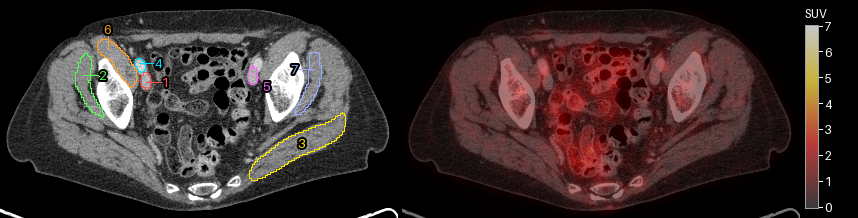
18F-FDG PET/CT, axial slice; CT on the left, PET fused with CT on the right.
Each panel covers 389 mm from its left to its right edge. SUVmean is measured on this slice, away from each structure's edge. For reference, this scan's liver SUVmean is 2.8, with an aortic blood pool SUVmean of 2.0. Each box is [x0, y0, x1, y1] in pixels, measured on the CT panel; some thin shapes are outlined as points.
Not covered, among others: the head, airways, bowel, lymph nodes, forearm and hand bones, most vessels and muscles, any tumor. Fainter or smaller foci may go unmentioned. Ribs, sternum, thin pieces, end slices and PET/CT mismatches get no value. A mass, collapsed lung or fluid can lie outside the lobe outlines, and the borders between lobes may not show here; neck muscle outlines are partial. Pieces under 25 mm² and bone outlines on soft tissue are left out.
The slice passes through the pelvis.
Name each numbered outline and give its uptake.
1: right external iliac or femoral vein
2: right gluteus minimus, SUVmean about 0.8
3: left gluteus maximus, SUVmean about 0.6
4: right external iliac artery
5: left external iliac or femoral vein
6: right iliopsoas, SUVmean about 0.8
7: left gluteus minimus, SUVmean about 0.7
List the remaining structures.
Left external iliac or femoral artery: [252, 56, 262, 69]
Right gluteus maximus: outline 51,112 83,132 110,139 133,153 162,182 164,191 157,191 130,175 95,163 64,147 52,132; SUVmean about 0.7
Left gluteus medius: [300, 52, 347, 120]; SUVmean about 0.7
Right gluteus medius: [49, 56, 83, 121]; SUVmean about 0.7
Left iliopsoas: [261, 33, 304, 78]; SUVmean about 0.8
Left ilium and acetabulum: [266, 52, 304, 121]; SUVmean about 1.1
Right ilium and acetabulum: [97, 58, 133, 127]; SUVmean about 1.4
Sacrum: [189, 182, 220, 200] and [228, 176, 239, 186] and [166, 184, 177, 192]; SUVmean about 1.0